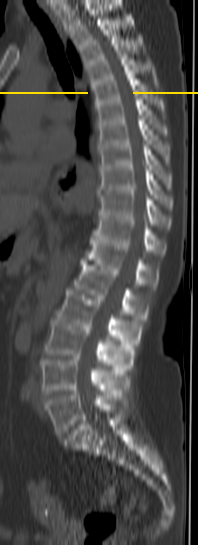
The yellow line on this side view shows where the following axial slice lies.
The slice is at T5.
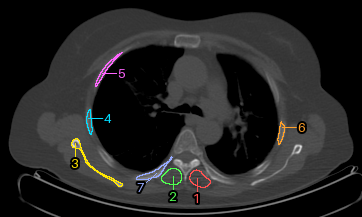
Transverse CT slice, bone window.
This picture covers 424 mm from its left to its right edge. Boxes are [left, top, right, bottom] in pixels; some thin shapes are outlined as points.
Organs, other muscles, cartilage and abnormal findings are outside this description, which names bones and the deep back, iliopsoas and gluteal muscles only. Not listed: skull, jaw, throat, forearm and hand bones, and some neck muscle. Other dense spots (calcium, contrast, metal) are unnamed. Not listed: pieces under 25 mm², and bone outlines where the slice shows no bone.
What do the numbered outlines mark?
1: left deep back muscles
2: right deep back muscles
3: right scapula
4: right 4th rib
5: right 3rd rib
6: left 4th rib
7: right 6th rib
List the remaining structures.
T5 vertebra: [174, 129, 198, 154] and [173, 160, 199, 178]
Left 3rd rib: [267, 76, 278, 101]
Left 5th rib: [253, 161, 268, 175]
Left 6th rib: [199, 153, 229, 182]
Right 5th rib: [99, 149, 113, 167]
Sternum: [174, 34, 200, 47]
Left scapula: [251, 144, 301, 184]